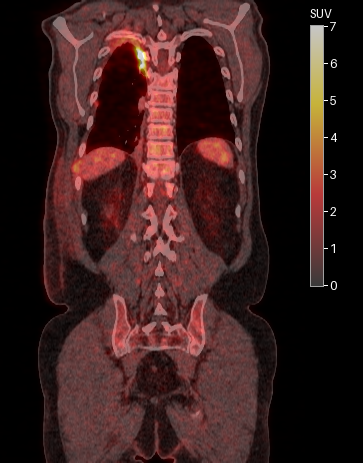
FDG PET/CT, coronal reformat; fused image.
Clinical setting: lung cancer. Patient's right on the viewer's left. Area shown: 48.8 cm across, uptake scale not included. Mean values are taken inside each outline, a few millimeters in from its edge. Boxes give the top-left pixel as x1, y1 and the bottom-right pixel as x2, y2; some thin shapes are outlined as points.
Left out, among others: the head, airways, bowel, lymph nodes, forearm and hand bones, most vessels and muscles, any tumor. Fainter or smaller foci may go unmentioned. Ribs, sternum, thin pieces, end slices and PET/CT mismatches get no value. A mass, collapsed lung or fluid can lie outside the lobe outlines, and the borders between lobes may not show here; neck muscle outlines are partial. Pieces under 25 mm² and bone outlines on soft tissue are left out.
The plane lies in the back part of the trunk.
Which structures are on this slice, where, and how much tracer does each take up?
[{"structure": "liver", "location": "x1=82 y1=148 x2=123 y2=179", "uptake": "SUVmean about 2.4"}, {"structure": "left lower lobe", "location": "x1=177 y1=37 x2=233 y2=153", "uptake": "SUVmean about 0.5"}, {"structure": "right lower lobe", "location": "x1=87 y1=77 x2=145 y2=153", "uptake": "SUVmean about 0.8"}, {"structure": "right upper lobe", "location": "x1=97 y1=43 x2=143 y2=111", "uptake": "SUVmean about 0.7"}, {"structure": "spleen", "location": "x1=198 y1=139 x2=232 y2=168", "uptake": "SUVmean about 2.6"}, {"structure": "left deep back muscles", "location": "x1=165 y1=244 x2=197 y2=310 and x1=163 y1=9 x2=181 y2=38", "uptake": "SUVmean about 0.9"}, {"structure": "right deep back muscles", "location": "x1=120 y1=244 x2=154 y2=320 and x1=135 y1=13 x2=157 y2=38", "uptake": "SUVmean about 0.8"}, {"structure": "left gluteus maximus", "location": "x1=168 y1=313 x2=255 y2=462", "uptake": "SUVmean about 0.7"}, {"structure": "right gluteus maximus", "location": "x1=59 y1=313 x2=141 y2=462", "uptake": "SUVmean about 0.7"}, {"structure": "left gluteus medius", "location": "x1=204 y1=302 x2=217 y2=331", "uptake": "SUVmean about 0.7"}, {"structure": "right gluteus medius", "location": "x1=99 y1=298 x2=114 y2=327", "uptake": "SUVmean about 0.8"}, {"structure": "left ilium", "location": "x1=187 y1=294 x2=205 y2=355", "uptake": "SUVmean about 1.8"}, {"structure": "right ilium", "location": "x1=112 y1=294 x2=130 y2=355", "uptake": "SUVmean about 1.8"}, {"structure": "sacrum", "location": "x1=125 y1=322 x2=190 y2=351", "uptake": "SUVmean about 1.4"}, {"structure": "left scapula", "location": "outline 242,4 247,4 248,8 233,30 242,69 242,96 241,100 238,100 237,94 241,85 241,73 231,32 222,25 213,25 204,21 208,19 220,24 225,22 230,24 236,18 239,7", "uptake": "SUVmean about 0.9"}, {"structure": "right scapula", "location": "outline 57,17 64,19 65,25 74,39 83,39 92,32 90,38 79,45 74,66 76,98 83,109 83,115 78,110 75,96 73,74 75,49 55,27 53,22", "uptake": "SUVmean about 0.9"}, {"structure": "vertebrae (parts of 17 levels)", "location": "x1=153 y1=6 x2=157 y2=10 and x1=158 y1=17 x2=161 y2=25 and x1=158 y1=30 x2=164 y2=40 and x1=143 y1=34 x2=180 y2=53 and x1=168 y1=51 x2=174 y2=65 and x1=151 y1=52 x2=156 y2=65 and x1=151 y1=73 x2=174 y2=89 and x1=149 y1=92 x2=173 y2=106 and x1=148 y1=109 x2=173 y2=121 and x1=146 y1=124 x2=172 y2=138 and x1=146 y1=141 x2=173 y2=158 and x1=146 y1=161 x2=174 y2=177 and x1=146 y1=184 x2=151 y2=196 and x1=167 y1=184 x2=173 y2=196 and x1=141 y1=204 x2=157 y2=233 and x1=163 y1=204 x2=176 y2=233 and x1=169 y1=225 x2=176 y2=239 and x1=144 y1=227 x2=150 y2=237 and x1=131 y1=234 x2=134 y2=239 and x1=178 y1=234 x2=183 y2=241 and x1=153 y1=236 x2=170 y2=258 and x1=144 y1=251 x2=148 y2=261 and x1=171 y1=251 x2=175 y2=260 and x1=155 y1=261 x2=162 y2=275 and x1=155 y1=283 x2=162 y2=297 and x1=155 y1=304 x2=164 y2=314", "uptake": "SUVmean about 2.5"}, {"structure": "right ribs", "location": "outline 120,30 139,34 142,37 141,42 137,38 132,38 131,36 113,36 112,38 107,38 114,32 119,32 and x1=99 y1=47 x2=109 y2=57 and x1=143 y1=52 x2=149 y2=61 and x1=93 y1=67 x2=101 y2=80 and x1=147 y1=67 x2=151 y2=78 and x1=90 y1=92 x2=96 y2=104 and x1=87 y1=116 x2=92 y2=128 and x1=79 y1=144 x2=84 y2=156 and x1=75 y1=176 x2=80 y2=188 and x1=143 y1=187 x2=145 y2=192 and x1=82 y1=212 x2=86 y2=222"}, {"structure": "left ribs", "location": "x1=181 y1=30 x2=209 y2=40 and x1=213 y1=47 x2=223 y2=55 and x1=175 y1=52 x2=180 y2=61 and x1=173 y1=67 x2=177 y2=80 and x1=221 y1=67 x2=228 y2=78 and x1=226 y1=90 x2=231 y2=102 and x1=230 y1=114 x2=235 y2=126 and x1=235 y1=139 x2=239 y2=151 and x1=176 y1=163 x2=177 y2=170 and x1=239 y1=171 x2=242 y2=181 and x1=235 y1=204 x2=239 y2=215"}]
An area of increased uptake lies in the chest, right of the midline, next to the right upper lobe and a right rib, covering x1=130 y1=37 x2=147 y2=76; peak over SUV 7, where the scale ends. There is a focus of increased uptake in the chest, right of the midline, next to a right rib (peak SUV 3.4 in this picture), at x1=118 y1=37 x2=125 y2=42.